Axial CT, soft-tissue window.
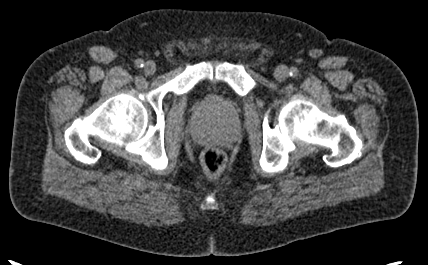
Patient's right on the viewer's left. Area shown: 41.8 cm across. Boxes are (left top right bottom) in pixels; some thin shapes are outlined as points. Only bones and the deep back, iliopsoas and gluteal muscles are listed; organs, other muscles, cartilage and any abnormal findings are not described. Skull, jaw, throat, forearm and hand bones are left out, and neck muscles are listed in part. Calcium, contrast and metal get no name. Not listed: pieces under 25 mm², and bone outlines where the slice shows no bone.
Pelvis.
Anatomy:
Left acetabulum and ischium: (259 117 294 173)
Left pubic bone: (216 63 253 94)
Right hip bone: outline 204,61 212,67 210,77 199,80 186,93 170,91 161,100 167,162 161,170 153,168 127,150 130,141 146,134 148,127 158,120 147,98 141,99 139,95 163,86 181,74 188,64
Coccyx or lowest sacrum: (205 195 213 208)
Left femur: (278 98 362 166)
Right femur: (64 94 148 163)
Left gluteus maximus: (242 160 380 223)
Right gluteus maximus: (48 158 181 223)
Right gluteus medius: (51 109 64 134)
Left iliopsoas: (304 78 335 110)
Right iliopsoas: (104 67 130 90)